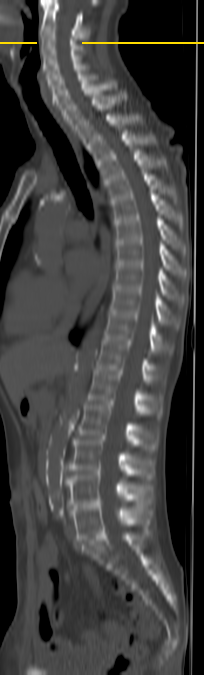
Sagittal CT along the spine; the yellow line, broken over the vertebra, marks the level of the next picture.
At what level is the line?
Level: C3.
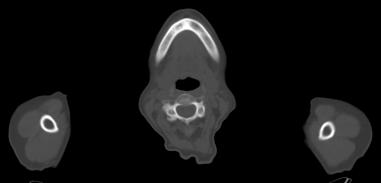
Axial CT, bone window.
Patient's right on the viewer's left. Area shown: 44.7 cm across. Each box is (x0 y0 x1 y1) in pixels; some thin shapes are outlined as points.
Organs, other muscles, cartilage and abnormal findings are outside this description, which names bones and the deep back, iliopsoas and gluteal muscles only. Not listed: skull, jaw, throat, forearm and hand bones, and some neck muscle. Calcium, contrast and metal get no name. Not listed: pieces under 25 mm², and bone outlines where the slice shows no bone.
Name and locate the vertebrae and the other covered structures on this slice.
| Structure | Location |
|---|---|
| C3 | (163 93 204 122) |
| left humerus | (318 121 335 140) |
| right humerus | (40 115 58 133) |